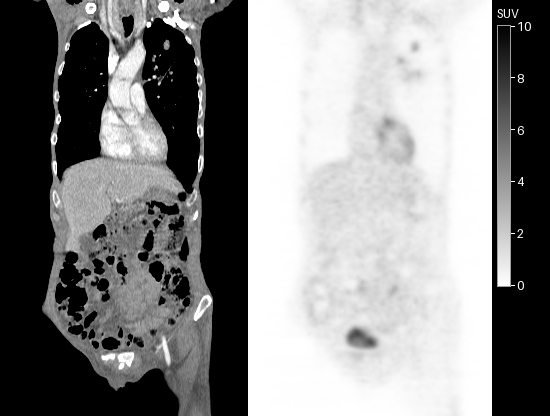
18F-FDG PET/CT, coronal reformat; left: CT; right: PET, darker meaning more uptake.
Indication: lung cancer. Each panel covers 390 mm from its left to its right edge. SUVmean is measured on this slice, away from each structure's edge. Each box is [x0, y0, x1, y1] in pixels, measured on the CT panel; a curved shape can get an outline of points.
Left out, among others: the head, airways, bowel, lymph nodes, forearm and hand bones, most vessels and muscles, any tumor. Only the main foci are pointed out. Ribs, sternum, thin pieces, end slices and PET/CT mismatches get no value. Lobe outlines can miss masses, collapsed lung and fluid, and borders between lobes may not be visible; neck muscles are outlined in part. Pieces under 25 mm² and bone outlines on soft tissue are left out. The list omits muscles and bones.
The plane lies in the front part of the trunk.
| Structure | Location | Uptake |
|---|---|---|
| gallbladder | [78, 232, 94, 252] | mean SUV 1.2, similar to the liver |
| liver | [61, 159, 176, 250] | mean SUV 1.4 |
| lower lobe of the left lung | [168, 137, 198, 190] | mean SUV 0.3, well below the liver |
| lower lobe of the right lung | [70, 156, 94, 164] and [57, 167, 64, 171] | - |
| middle lobe of the right lung | [56, 103, 102, 166] | mean SUV 0.2, well below the liver |
| upper lobe of the left lung | [145, 24, 197, 158] | mean SUV 0.3, well below the liver |
| upper lobe of the right lung | [59, 24, 107, 104] | mean SUV 0.3, well below the liver |
| pancreas | [120, 204, 143, 218] | mean SUV 1.3, similar to the liver |
| stomach with its contents | [151, 189, 171, 203] | mean SUV 1.9, above the liver |
| left lobe of the thyroid | [134, 2, 141, 29] | mean SUV 1.1, below the liver |
| right lobe of the thyroid | [113, 4, 122, 31] | - |
| heart muscle | outline 141,118 157,122 163,129 168,142 168,151 162,160 149,162 133,155 129,147 129,129 136,131 138,149 144,156 159,157 163,151 163,141 160,133 152,126 142,128 139,125 | mean SUV 2.3, above the liver |
| right atrium | [98, 103, 124, 151] | mean SUV 1.1, below the liver |
| left ventricle | [131, 122, 162, 156] | mean SUV 2.1, above the liver |
| right ventricle | [108, 127, 136, 160] | mean SUV 1.4, similar to the liver |
| aorta | [109, 49, 145, 125] | mean SUV 1.1, below the liver |
| left external iliac or femoral artery | [161, 335, 169, 363] | - |
| left femoral vein | [157, 347, 161, 359] | - |
| portal or splenic vein | [107, 187, 112, 192] | - |
| pulmonary artery | [129, 84, 145, 113] | mean SUV 1.1, below the liver |
There is a focus of increased uptake in the left lung field, in or next to the upper lobe of the left lung (SUV up to 2.9 here), at [165, 45, 168, 50].
There is increased uptake at [99, 330, 127, 348] (SUV up to 7.1 here).